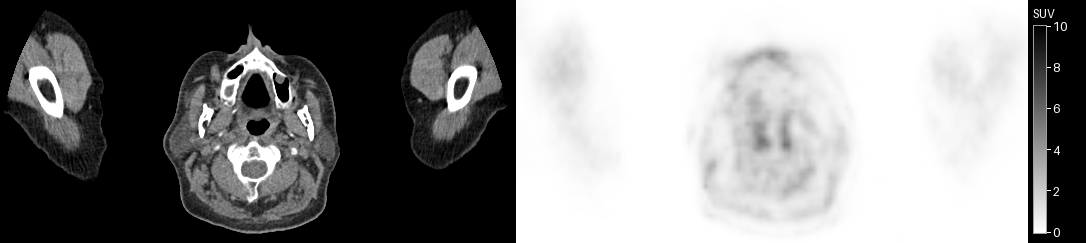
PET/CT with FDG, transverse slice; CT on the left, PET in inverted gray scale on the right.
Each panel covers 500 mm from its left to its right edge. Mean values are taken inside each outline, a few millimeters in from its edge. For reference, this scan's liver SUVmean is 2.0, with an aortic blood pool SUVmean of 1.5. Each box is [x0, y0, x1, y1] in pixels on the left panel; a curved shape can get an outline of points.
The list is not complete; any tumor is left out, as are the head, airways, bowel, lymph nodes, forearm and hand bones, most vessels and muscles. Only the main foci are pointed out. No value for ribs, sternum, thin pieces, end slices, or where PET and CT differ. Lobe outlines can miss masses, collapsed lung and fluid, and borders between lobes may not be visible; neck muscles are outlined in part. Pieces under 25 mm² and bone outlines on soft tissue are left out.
Level of the upper cervical spine.
Left humerus, [447, 64, 476, 111], SUVmean about 0.7. Right humerus [29, 65, 63, 117]: SUVmean about 1.2. Cervical vertebrae (parts of two levels) at outline 251,142 267,147 276,161 273,171 257,184 256,197 249,201 249,190 229,158 235,150 247,147 and [228, 146, 234, 157] and [272, 147, 279, 160] and [291, 149, 296, 154].
There is a focus of increased uptake at the level of the upper neck, left of the midline, next to the spine (peak SUV 5.3 in this picture), at [263, 112, 276, 152]. Focal uptake at the level of the upper neck, right of the midline, next to the spine, at [231, 118, 255, 149]: peak SUV 5.3 in this picture. Focal uptake at the level of the upper neck, over 4 cm in front of the spine, near the midline, at [227, 50, 269, 65]: peak SUV 4.3 in this picture. A focus of increased uptake lies at the level of the upper neck, right of the midline, in front of the spine, at [233, 97, 243, 113]; peak SUV 3.2 in this picture. Focal uptake at the level of the upper neck, far right of the midline, at [192, 164, 198, 171]: peak SUV 3.0 in this picture. Focal uptake at the level of the upper neck, left of the midline, beside the spine, at [284, 168, 295, 182]: peak SUV 3.0 in this picture.